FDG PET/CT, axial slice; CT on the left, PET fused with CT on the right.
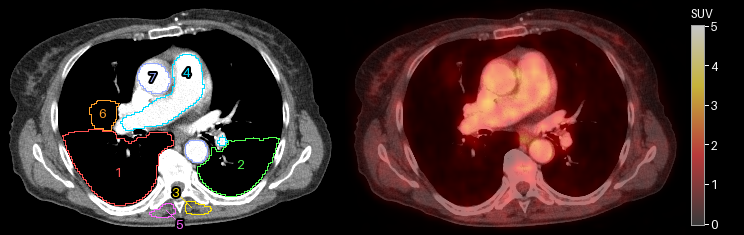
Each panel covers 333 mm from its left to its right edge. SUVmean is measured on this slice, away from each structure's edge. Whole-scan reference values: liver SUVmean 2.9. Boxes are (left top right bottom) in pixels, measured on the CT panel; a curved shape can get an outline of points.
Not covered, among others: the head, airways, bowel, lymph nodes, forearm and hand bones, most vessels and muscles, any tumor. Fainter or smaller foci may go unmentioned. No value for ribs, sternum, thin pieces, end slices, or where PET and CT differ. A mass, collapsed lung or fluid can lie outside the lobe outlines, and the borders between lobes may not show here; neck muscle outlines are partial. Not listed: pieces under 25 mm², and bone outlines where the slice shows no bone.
Chest.
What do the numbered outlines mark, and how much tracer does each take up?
1: lower lobe of the right lung, mean SUV 0.6, well below the liver
2: lower lobe of the left lung, mean SUV 0.6, well below the liver
3: left paraspinal muscles, mean SUV 0.9
4: pulmonary artery, mean SUV 2.2, below the liver
5: right paraspinal muscles, mean SUV 0.9
6: middle lobe of the right lung
7: aorta, mean SUV 2.2, below the liver
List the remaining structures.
Upper lobe of the left lung: (174 30 281 140); mean SUV 0.5, well below the liver
Upper lobe of the right lung: (59 37 170 134); mean SUV 0.6, well below the liver
Left scapula: (269 147 310 187)
Right scapula: (33 145 72 186)
Sternum: (148 26 181 38)
Vertebrae (parts of two levels): outline 168,149 188,164 191,188 198,191 207,203 199,202 190,194 183,196 185,183 177,179 170,183 175,196 166,197 158,207 151,208 152,201 165,190 159,158 and (174 200 184 211)
Right ribs: (62 46 88 77) and (51 103 58 131) and (60 146 73 176) and outline 159,178 163,184 161,191 145,210 136,213 108,213 89,196 93,195 114,208 130,208 155,189
Left ribs: (262 52 279 80) and (283 103 288 125) and (274 140 284 165) and outline 194,173 205,188 224,197 239,197 252,191 262,181 264,185 247,202 213,203 193,185